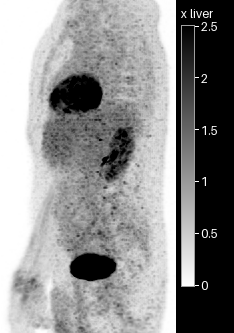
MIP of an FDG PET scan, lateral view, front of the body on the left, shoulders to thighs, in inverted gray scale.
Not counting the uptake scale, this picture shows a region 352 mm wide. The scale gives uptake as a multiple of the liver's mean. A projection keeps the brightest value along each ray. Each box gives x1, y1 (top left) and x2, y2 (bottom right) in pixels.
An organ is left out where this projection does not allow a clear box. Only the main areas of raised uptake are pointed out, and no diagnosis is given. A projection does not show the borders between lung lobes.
Visible uptake, head to foot:
Heart: x1=45 y1=64 x2=109 y2=121; peak above 2.5 times the liver's mean, the top of the scale
Liver: x1=38 y1=100 x2=135 y2=184; projected value about 1.4 x the liver's mean
Urinary bladder: x1=68 y1=251 x2=116 y2=282; peak above 2.5 times the liver's mean, the top of the scale
Kidney region: x1=95 y1=118 x2=137 y2=187; peak above 2.5 times the liver's mean, the top of the scale